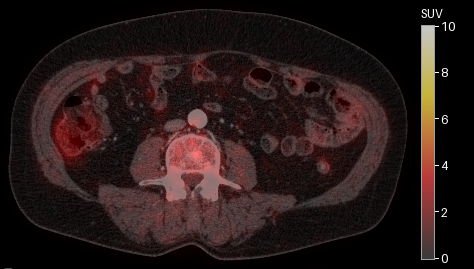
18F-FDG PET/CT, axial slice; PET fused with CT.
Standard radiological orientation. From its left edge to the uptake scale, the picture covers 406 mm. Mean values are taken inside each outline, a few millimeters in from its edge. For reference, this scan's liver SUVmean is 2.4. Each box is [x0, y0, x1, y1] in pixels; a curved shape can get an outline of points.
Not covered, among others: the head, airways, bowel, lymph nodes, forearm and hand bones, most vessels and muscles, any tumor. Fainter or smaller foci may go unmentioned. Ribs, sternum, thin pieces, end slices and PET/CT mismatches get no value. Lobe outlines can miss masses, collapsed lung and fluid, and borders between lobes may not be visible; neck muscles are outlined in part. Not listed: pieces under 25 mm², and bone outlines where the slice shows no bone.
The slice passes through the abdomen.
Aorta [187, 110, 206, 127]: SUVmean about 1.2, below the liver. The inferior vena cava is at [164, 119, 185, 130]. Left deep back muscles, [201, 196, 262, 241], SUVmean about 0.7. Right deep back muscles, [115, 193, 188, 241], SUVmean about 0.8. Left psoas [224, 142, 255, 187]: SUVmean about 1.0. Right psoas, [132, 137, 162, 178], SUVmean about 1.1. Vertebrae (parts of two levels), [140, 134, 240, 199] and [175, 190, 185, 198] and [201, 190, 209, 198], SUVmean about 2.3.